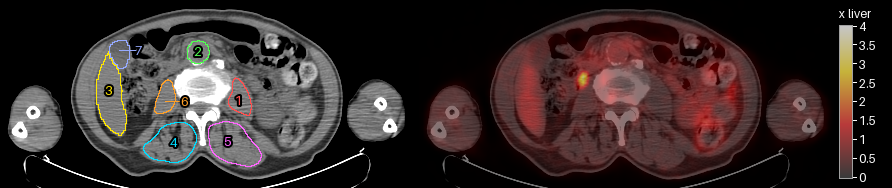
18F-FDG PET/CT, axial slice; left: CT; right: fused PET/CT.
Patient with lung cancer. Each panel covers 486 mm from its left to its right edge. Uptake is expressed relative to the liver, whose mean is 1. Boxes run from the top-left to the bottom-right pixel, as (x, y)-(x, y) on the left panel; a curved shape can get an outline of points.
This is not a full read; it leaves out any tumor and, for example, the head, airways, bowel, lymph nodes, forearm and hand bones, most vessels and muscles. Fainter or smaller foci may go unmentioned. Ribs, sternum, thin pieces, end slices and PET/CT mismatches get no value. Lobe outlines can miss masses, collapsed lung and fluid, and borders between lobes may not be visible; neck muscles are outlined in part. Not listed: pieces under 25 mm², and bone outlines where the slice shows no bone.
The slice passes through the abdomen.
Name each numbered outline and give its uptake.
1: left psoas muscle, about 0.3 x liver
2: aorta, about 0.8 x liver
3: liver, mean uptake on this slice 1.0 times the whole liver's mean
4: right paraspinal muscles, about 0.3 x liver
5: left paraspinal muscles, about 0.3 x liver
6: right psoas muscle, about 0.4 x liver
7: gallbladder, about 0.5 x liver
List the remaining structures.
Vertebrae (parts of two levels): (175, 69)-(223, 103) and (213, 108)-(219, 117) and outline (210, 111) (215, 114) (216, 118) (205, 122) (203, 129) (204, 144) (202, 145) (196, 123) (187, 118) (186, 115) (193, 112) (200, 118)
There is increased uptake at (159, 73)-(167, 84) (up to 3.3 x liver).